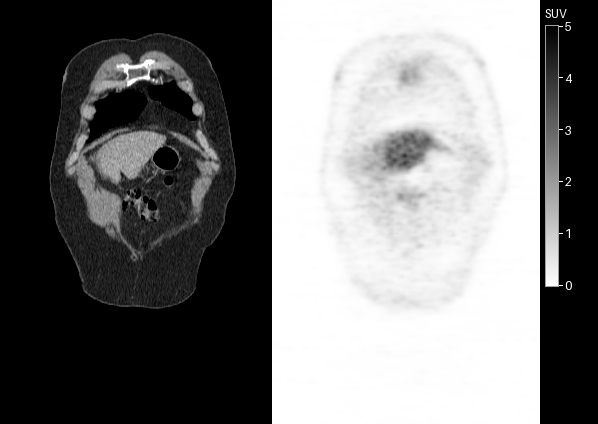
[18F]FDG PET/CT, coronal reformat; CT on the left, PET in inverted gray scale on the right.
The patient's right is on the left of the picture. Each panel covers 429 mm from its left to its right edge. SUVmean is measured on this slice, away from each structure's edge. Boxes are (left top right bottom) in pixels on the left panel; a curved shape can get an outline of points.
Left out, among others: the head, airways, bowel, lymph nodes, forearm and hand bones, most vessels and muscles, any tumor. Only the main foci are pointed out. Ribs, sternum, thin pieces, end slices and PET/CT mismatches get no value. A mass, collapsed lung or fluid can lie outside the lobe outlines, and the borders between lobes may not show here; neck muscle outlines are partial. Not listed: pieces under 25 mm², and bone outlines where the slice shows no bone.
The plane lies in the front part of the trunk.
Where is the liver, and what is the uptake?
At (98 131 165 183); SUVmean 2.6.
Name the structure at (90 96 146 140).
Right middle lobe, SUVmean 0.3.
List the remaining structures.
Left upper lobe: (151 84 191 117); SUVmean 0.3
Sternum: (125 60 149 83)
Right upper lobe: (122 94 132 95)
Stomach: (151 146 179 172) and (140 171 144 175); SUVmean 0.5